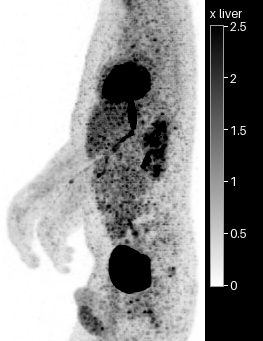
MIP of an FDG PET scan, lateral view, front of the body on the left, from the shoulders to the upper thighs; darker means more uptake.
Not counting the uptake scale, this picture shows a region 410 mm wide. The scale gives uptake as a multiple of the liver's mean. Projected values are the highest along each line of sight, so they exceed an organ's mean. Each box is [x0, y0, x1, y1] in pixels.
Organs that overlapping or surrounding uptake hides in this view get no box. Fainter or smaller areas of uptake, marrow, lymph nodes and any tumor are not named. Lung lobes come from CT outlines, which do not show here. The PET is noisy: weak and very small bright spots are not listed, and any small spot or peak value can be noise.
Organs that stand out:
Heart: [92, 56, 154, 114]; peak above 2.5 times the liver's mean, the top of the scale
Urinary bladder: [107, 251, 150, 294]; peak above 2.5 times the liver's mean, the top of the scale
Kidney region: [131, 117, 172, 189]; peak above 2.5 times the liver's mean, the top of the scale
An area of increased uptake lies in or next to an arm or hand, covering [110, 99, 136, 152]; peak above 2.5 times the liver's mean, the top of the scale. Focal uptake in or next to an arm or hand, at [96, 167, 105, 177]: peak above 2.5 times the liver's mean, the top of the scale. There is a focus of increased uptake at the level of the lower neck (peak uptake 2.1 times the liver's mean), at [124, 0, 135, 10].
Further areas of uptake project over the abdomen or pelvis at [110, 245, 152, 287] and [127, 219, 138, 237]; highest among them: peak above 2.5 times the liver's mean, the top of the scale.